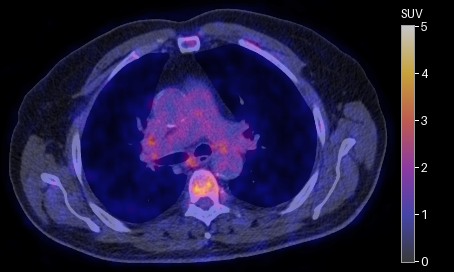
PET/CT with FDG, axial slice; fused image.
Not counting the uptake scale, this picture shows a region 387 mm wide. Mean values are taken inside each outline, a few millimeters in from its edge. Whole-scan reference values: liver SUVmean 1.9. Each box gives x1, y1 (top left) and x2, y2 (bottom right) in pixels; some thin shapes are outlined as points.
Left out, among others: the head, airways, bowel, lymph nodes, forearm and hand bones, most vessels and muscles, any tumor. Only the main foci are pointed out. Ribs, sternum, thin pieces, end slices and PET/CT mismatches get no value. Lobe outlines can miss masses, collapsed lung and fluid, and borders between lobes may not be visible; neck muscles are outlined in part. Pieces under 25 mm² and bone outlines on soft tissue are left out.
The slice passes through the chest.
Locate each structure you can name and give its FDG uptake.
Outlined structures:
- Left lower lobe: x1=231 y1=160 x2=310 y2=207; SUVmean 0.6, well below the liver
- Right lower lobe: x1=89 y1=174 x2=185 y2=222; SUVmean 0.8, below the liver
- Left upper lobe: x1=197 y1=45 x2=316 y2=168; SUVmean 0.5, well below the liver
- Right upper lobe: x1=81 y1=54 x2=171 y2=184; SUVmean 0.6, well below the liver
- Aorta: x1=154 y1=92 x2=185 y2=124 and x1=211 y1=148 x2=242 y2=179; SUVmean 1.5, below the liver
- Pulmonary artery: outline 192,83 199,83 206,89 217,116 233,126 243,138 242,147 227,148 203,134 188,144 152,156 149,148 182,128 191,116 186,88; SUVmean 1.6, below the liver
- Left deep back muscles: x1=214 y1=215 x2=248 y2=236; SUVmean 0.6
- Right deep back muscles: x1=169 y1=219 x2=202 y2=241; SUVmean 0.6
- Left scapula: outline 347,138 353,139 354,143 341,157 339,177 314,218 315,208 325,198 336,178 339,149
- Right scapula: outline 43,173 58,178 69,205 76,213 95,224 98,227 97,231 69,209 62,190 57,185 44,181 41,177
- Sternum: x1=178 y1=36 x2=199 y2=52
- Vertebra: x1=184 y1=171 x2=239 y2=224; SUVmean 2.6
- Right ribs: x1=107 y1=52 x2=137 y2=81 and x1=72 y1=134 x2=82 y2=184 and outline 90,205 102,209 130,231 117,230 107,225
- Left ribs: outline 240,40 267,52 291,72 296,78 296,82 292,81 267,57 241,45 and x1=314 y1=108 x2=323 y2=144 and outline 315,174 316,179 313,187 305,199 293,210 280,213 291,205 295,197